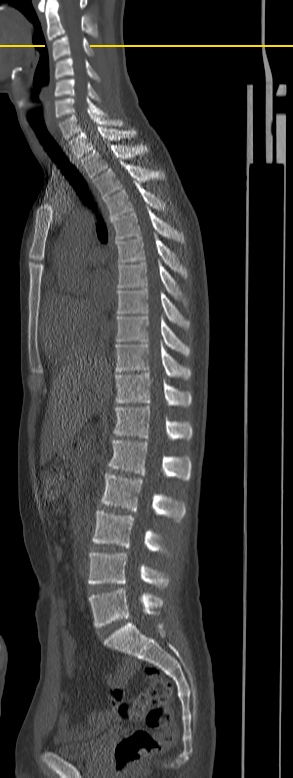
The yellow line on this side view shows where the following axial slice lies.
The slice is at C3.
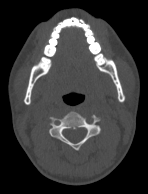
CT, axial slice, bone window.
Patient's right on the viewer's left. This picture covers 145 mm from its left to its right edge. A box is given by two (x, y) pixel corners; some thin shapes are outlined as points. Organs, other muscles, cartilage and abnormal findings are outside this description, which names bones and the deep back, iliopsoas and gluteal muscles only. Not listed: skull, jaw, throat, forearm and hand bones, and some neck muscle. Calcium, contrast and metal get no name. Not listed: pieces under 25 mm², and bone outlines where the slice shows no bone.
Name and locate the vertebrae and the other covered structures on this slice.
C3 vertebra: (50, 111)-(100, 149)